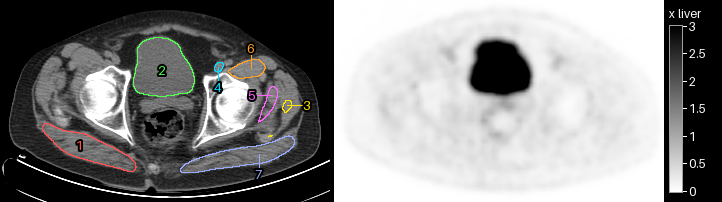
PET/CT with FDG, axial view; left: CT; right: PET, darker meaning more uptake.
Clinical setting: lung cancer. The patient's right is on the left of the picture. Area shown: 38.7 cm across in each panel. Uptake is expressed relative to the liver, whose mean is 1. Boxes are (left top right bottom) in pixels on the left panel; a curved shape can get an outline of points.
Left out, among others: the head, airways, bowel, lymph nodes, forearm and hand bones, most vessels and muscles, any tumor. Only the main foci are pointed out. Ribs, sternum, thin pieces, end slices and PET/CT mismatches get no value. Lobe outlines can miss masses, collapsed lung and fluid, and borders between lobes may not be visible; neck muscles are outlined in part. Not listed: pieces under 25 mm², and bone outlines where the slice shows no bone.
Pelvis.
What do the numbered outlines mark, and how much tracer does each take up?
1: right gluteus maximus, mean uptake 0.3 times the liver's
2: urinary bladder, peak over 3 x liver, where the scale ends
3: left gluteus medius
4: left external iliac or femoral vein
5: left gluteus minimus
6: left iliopsoas, mean uptake 0.3 times the liver's
7: left gluteus maximus, mean uptake 0.2 times the liver's
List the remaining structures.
Left external iliac or femoral artery: (224 59 232 65)
Right external iliac or femoral artery: (104 51 111 57)
Right external iliac or femoral vein: (111 54 119 64)
Right gluteus medius: (35 79 58 120); mean uptake 0.3 times the liver's
Right gluteus minimus: (56 85 70 111)
Right iliopsoas: (71 48 107 69); mean uptake 0.4 times the liver's
Left hip bone around the acetabulum: (196 73 244 145); mean uptake 0.3 times the liver's
Right hip bone around the acetabulum: (86 66 131 140); mean uptake 0.3 times the liver's
Left femur: (216 88 254 126); mean uptake 0.1 times the liver's
Right femur: (80 80 115 114); mean uptake 0.2 times the liver's